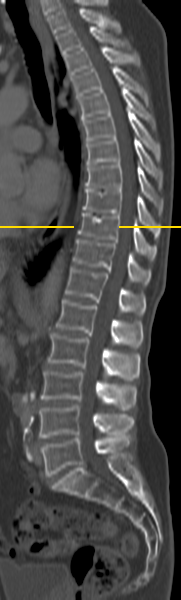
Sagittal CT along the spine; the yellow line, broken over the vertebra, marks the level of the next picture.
The line runs through the body of T10.
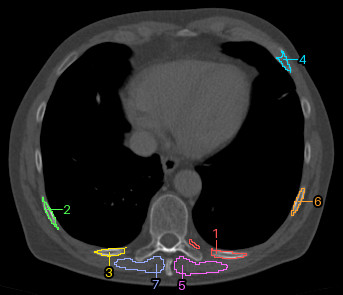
Axial CT, bone window.
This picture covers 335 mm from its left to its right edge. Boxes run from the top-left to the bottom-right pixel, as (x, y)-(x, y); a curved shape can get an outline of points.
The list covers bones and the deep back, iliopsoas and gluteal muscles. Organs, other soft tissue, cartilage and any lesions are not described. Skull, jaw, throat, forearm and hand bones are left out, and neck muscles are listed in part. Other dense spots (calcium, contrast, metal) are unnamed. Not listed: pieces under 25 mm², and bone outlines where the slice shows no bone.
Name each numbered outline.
1: left 10th rib
2: right 9th rib
3: right 10th rib
4: left 6th rib
5: left deep back muscles
6: left 9th rib
7: right deep back muscles
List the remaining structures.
Part of T9: (165, 258)-(172, 275)
T10 vertebra: (136, 194)-(201, 261)
Left 7th rib: (302, 99)-(309, 118)
Left 8th rib: (304, 142)-(309, 163)
Right 6th rib: (57, 53)-(75, 73)
Right 7th rib: (36, 102)-(44, 121)
Right 8th rib: (36, 150)-(41, 172)
Sternum: (181, 30)-(189, 34)